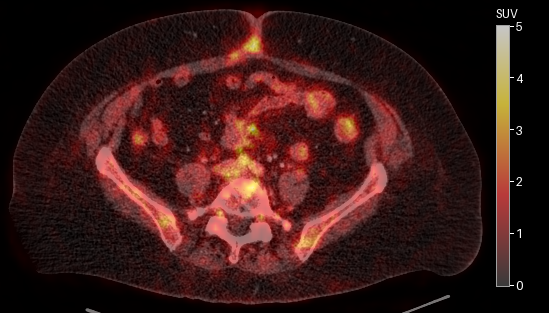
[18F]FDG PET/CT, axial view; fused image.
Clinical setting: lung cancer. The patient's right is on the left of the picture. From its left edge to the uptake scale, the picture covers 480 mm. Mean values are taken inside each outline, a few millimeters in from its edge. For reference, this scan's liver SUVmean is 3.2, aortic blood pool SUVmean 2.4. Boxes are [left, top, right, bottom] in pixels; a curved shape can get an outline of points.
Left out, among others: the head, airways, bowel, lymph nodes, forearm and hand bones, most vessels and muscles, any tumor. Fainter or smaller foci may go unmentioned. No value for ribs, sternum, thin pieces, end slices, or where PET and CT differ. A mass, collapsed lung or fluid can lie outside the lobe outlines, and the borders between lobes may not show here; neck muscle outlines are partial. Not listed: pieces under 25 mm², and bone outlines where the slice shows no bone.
Lower abdomen, at the iliac crests.
Structures:
Left common iliac artery: [249, 160, 265, 175]
Right common iliac artery: [237, 154, 248, 166]
Left common iliac vein: [234, 167, 248, 176]
Right common iliac vein: [215, 160, 234, 175]; SUVmean about 2.2, below the liver
Left deep back muscles: [243, 245, 293, 273]; SUVmean about 0.9
Right deep back muscles: [181, 230, 228, 269]; SUVmean about 0.7
Left gluteus medius: outline 371,197 379,197 381,204 367,223 345,238 320,246 320,239 329,228; SUVmean about 0.8
Right gluteus medius: outline 101,177 110,180 150,216 156,227 153,233 123,215 104,198 98,186; SUVmean about 0.8
Left psoas: [278, 171, 307, 202]; SUVmean about 1.0
Right psoas: [177, 163, 208, 193]; SUVmean about 1.1
Right iliacus: [144, 190, 157, 198]
Left ilium: outline 375,159 382,163 387,174 385,186 321,233 310,255 301,261 295,255 295,247 306,222 330,213 350,199 362,186; SUVmean about 1.8
Right ilium: outline 103,145 110,145 117,166 141,193 171,211 182,236 174,250 166,246 152,217 113,179 98,170 95,159; SUVmean about 1.9
Sacrum: [188, 208, 200, 219] and [283, 224, 288, 229]
Vertebra: [209, 180, 282, 223] and [198, 208, 207, 213] and outline 218,224 224,224 225,232 232,237 248,236 252,233 252,228 257,228 267,241 257,239 241,244 234,263 229,259 232,244 216,233 211,233 212,228; SUVmean about 1.8